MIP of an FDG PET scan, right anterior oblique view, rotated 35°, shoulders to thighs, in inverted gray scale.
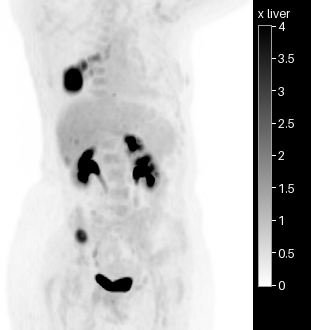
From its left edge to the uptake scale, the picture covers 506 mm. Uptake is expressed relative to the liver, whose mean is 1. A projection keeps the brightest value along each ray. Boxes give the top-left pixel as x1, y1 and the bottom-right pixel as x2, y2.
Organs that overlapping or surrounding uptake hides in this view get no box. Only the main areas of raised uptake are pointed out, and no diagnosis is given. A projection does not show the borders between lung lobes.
| Structure | Location | Uptake |
|---|---|---|
| liver | x1=55 y1=95 x2=152 y2=183 | around 1.1 on the scale as projected |
| spleen | x1=127 y1=110 x2=176 y2=160 | around 0.8 on the scale as projected |
| left kidney | x1=116 y1=129 x2=163 y2=195 | peak above the display maximum of 4 x liver |
| right kidney | x1=68 y1=144 x2=101 y2=195 | peak above the display maximum of 4 x liver |
| bladder | x1=93 y1=272 x2=135 y2=293 | peak above the display maximum of 4 x liver |
Increased uptake in the right lung field, in or next to the lower lobe of the right lung covers x1=62 y1=59 x2=88 y2=95 (peak above the display maximum of 4 x liver). There is a focus of increased uptake over the right pelvic bone (up to 3.7 x liver), at x1=74 y1=229 x2=88 y2=243. A focus of increased uptake lies in the chest, right of the midline, at x1=86 y1=52 x2=102 y2=63; up to 2.3 x liver. A focus of increased uptake lies in the right lung field, in or next to the middle lobe of the right lung, at x1=87 y1=67 x2=93 y2=75; up to 1.8 x liver.